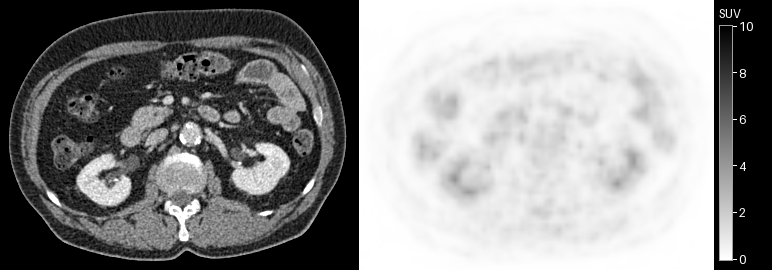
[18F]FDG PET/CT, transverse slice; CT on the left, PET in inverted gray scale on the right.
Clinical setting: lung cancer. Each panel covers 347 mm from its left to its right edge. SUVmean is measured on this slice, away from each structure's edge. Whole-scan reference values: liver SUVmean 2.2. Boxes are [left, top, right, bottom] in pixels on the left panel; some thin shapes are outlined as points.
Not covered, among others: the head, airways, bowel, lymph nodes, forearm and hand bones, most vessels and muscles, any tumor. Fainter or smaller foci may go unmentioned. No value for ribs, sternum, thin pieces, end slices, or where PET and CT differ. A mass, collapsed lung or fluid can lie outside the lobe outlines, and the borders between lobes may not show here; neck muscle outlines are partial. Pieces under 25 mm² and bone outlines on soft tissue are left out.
Abdomen.
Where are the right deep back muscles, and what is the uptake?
At [102, 213, 175, 246]; SUVmean 0.8.
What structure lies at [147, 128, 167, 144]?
Inferior vena cava.
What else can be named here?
Pancreas: [133, 105, 170, 129]; SUVmean 1.8, below the liver
Left kidney: [231, 142, 289, 193]; SUVmean 2.3, similar to the liver
Left psoas: [208, 164, 219, 193]
Right rib: [46, 190, 59, 204]
Vertebrae (parts of two levels): [165, 153, 201, 169] and [193, 199, 199, 210] and [165, 201, 170, 210] and [170, 205, 195, 240]
Right psoas: [145, 173, 156, 200]
Aorta: [179, 122, 201, 144]; SUVmean 1.4, below the liver
Right kidney: [77, 154, 130, 204]; SUVmean 2.3, similar to the liver
Left ribs: [314, 111, 321, 124] and [304, 179, 313, 192] and [260, 211, 272, 215]
Left deep back muscles: [190, 207, 259, 244]; SUVmean 0.9